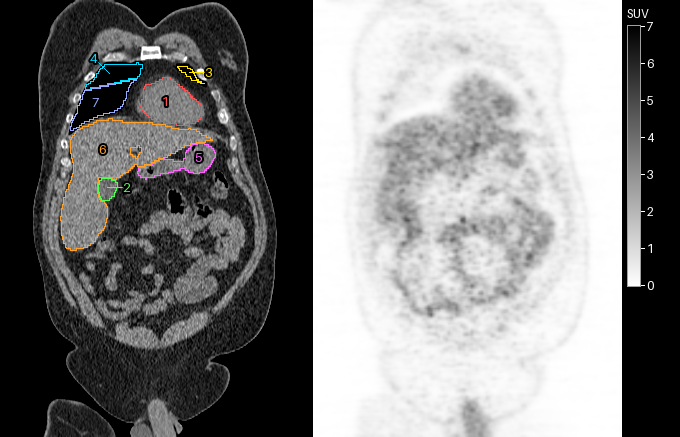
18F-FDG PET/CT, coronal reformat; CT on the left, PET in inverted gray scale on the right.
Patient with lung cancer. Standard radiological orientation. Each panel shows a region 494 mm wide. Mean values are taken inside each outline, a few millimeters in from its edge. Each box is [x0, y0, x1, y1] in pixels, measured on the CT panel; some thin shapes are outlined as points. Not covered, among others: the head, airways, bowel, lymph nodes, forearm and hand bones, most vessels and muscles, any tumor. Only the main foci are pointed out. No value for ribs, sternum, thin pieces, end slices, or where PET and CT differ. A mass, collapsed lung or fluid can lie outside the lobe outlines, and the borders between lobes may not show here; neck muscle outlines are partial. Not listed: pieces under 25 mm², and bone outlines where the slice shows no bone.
The plane lies in the front part of the trunk.
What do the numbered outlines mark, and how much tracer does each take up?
1: right ventricle, SUVmean about 2.4, similar to the liver
2: gallbladder, SUVmean about 1.5, below the liver
3: left upper lobe
4: right upper lobe, SUVmean about 0.4, well below the liver
5: stomach, SUVmean about 2.0, below the liver
6: liver, SUVmean about 2.5
7: right middle lobe, SUVmean about 0.4, well below the liver
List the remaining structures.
Portal and splenic vein: [131, 148, 136, 149]
Sternum: [141, 45, 160, 59]
Right ribs: [104, 54, 109, 61] and [83, 73, 93, 80] and [73, 92, 80, 102] and [66, 114, 72, 121] and [59, 141, 67, 147] and [61, 156, 70, 164]
Left ribs: [201, 69, 205, 80] and [212, 92, 219, 98] and [218, 111, 229, 121]